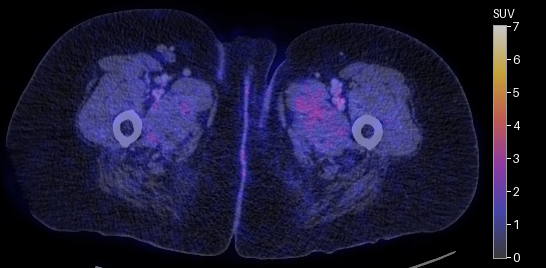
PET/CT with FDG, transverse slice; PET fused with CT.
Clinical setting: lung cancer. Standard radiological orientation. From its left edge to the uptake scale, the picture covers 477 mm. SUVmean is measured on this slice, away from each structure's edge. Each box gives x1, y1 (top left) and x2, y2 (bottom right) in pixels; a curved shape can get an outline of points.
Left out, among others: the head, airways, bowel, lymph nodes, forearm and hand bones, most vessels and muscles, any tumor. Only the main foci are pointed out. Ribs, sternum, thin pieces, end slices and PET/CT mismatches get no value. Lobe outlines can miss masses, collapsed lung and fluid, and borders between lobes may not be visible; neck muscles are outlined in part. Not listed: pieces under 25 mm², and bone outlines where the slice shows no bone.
Level of the upper thighs, below the pelvic bones.
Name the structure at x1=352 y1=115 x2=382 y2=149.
Left femur, mean SUV 0.9.
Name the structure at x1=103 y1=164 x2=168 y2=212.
Right gluteus maximus, mean SUV 0.7.
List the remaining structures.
Left gluteus maximus: x1=315 y1=162 x2=377 y2=216; mean SUV 0.7
Right femur: x1=113 y1=110 x2=141 y2=146; mean SUV 0.9